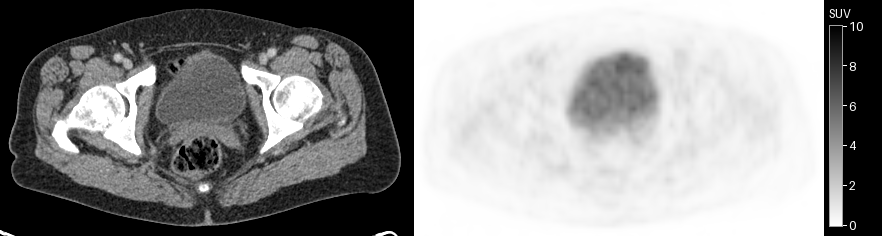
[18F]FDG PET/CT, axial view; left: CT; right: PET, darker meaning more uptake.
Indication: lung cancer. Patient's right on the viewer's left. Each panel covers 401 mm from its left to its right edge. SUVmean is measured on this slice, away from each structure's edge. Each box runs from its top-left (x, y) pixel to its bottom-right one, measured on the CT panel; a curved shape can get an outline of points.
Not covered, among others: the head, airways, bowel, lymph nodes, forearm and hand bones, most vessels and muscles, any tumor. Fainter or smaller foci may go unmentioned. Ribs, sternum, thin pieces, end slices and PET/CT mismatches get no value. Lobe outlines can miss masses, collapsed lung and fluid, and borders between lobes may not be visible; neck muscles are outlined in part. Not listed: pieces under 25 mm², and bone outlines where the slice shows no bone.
Pelvic level.
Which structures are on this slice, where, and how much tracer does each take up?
[{"structure": "urinary bladder", "location": "(156, 52) to (245, 124)", "uptake": "peak SUV 6.4 in this picture"}, {"structure": "left femoral artery", "location": "(268, 48) to (276, 56)"}, {"structure": "right femoral artery", "location": "(114, 54) to (122, 62)"}, {"structure": "left femoral vein", "location": "(257, 52) to (269, 64)"}, {"structure": "right femoral vein", "location": "(122, 58) to (132, 68)"}, {"structure": "left gluteus maximus", "location": "outline (353, 132) (359, 132) (363, 137) (363, 151) (341, 167) (282, 185) (253, 201) (239, 204) (223, 201) (225, 189) (239, 178) (294, 152)", "uptake": "SUVmean 0.6"}, {"structure": "right gluteus maximus", "location": "(45, 151) to (187, 205)", "uptake": "SUVmean 0.6"}, {"structure": "left gluteus medius", "location": "(340, 128) to (346, 133)"}, {"structure": "right gluteus medius", "location": "(37, 109) to (53, 139)"}, {"structure": "left iliopsoas", "location": "(273, 48) to (310, 73)", "uptake": "SUVmean 0.8"}, {"structure": "right iliopsoas", "location": "(85, 58) to (118, 79)", "uptake": "SUVmean 0.8"}, {"structure": "left acetabulum, superior pubic ramus and ischium", "location": "outline (242, 65) (278, 75) (278, 87) (276, 85) (269, 94) (270, 105) (274, 111) (276, 108) (280, 114) (301, 125) (264, 151) (268, 120) (262, 92) (242, 76)", "uptake": "SUVmean 1.0"}, {"structure": "right acetabulum, superior pubic ramus and ischium", "location": "outline (151, 65) (155, 66) (155, 80) (135, 92) (133, 136) (139, 153) (130, 153) (106, 137) (105, 132) (130, 113) (130, 101) (116, 86)", "uptake": "SUVmean 1.0"}, {"structure": "coccyx or lowest sacrum", "location": "(199, 185) to (207, 191)"}, {"structure": "left femur", "location": "(273, 75) to (323, 122)", "uptake": "SUVmean 0.7"}, {"structure": "right femur", "location": "(53, 85) to (124, 152)", "uptake": "SUVmean 0.9"}]